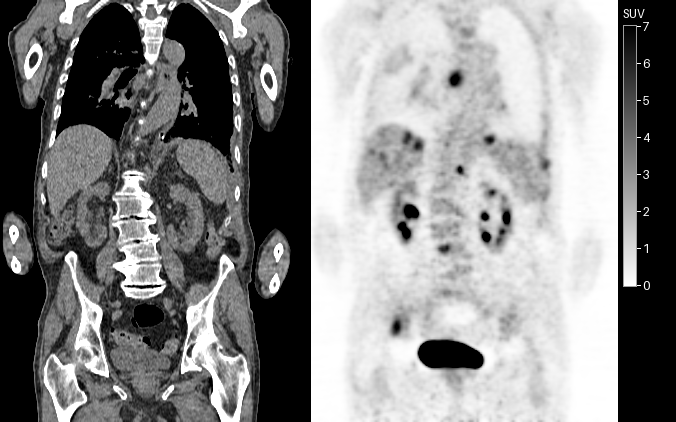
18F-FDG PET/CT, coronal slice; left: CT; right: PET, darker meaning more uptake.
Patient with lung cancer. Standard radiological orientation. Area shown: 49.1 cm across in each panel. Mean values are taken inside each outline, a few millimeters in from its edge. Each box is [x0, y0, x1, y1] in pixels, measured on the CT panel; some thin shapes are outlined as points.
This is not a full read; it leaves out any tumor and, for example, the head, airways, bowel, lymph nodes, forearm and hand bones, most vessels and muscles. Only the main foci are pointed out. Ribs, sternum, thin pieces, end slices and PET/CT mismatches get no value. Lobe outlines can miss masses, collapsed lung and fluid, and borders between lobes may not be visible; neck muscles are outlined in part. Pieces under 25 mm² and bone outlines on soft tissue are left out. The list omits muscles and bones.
The plane lies in the middle of the trunk.
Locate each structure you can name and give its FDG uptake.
On this slice:
Right adrenal gland: [108, 165, 111, 172]
Left kidney: [166, 184, 203, 252]; SUVmean about 4.4, above the liver
Right kidney: [76, 182, 109, 247]; SUVmean about 3.5, above the liver
Liver: [46, 124, 111, 215]; SUVmean about 2.5 outside the foci
Left lower lobe: [176, 64, 232, 147] and [183, 86, 187, 89]; SUVmean about 0.6, well below the liver
Right lower lobe: [56, 73, 130, 138] and [135, 58, 144, 63]; SUVmean about 0.7, well below the liver
Left upper lobe: [166, 4, 228, 80]; SUVmean about 0.4, well below the liver
Right upper lobe: [68, 4, 142, 78]; SUVmean about 0.7, well below the liver
Spleen: [176, 139, 230, 203]; SUVmean about 2.4, similar to the liver
Aorta: [137, 79, 180, 134] and [162, 41, 184, 67] and [127, 144, 134, 162]; SUVmean about 1.8, below the liver
Left iliac or femoral vein: [164, 296, 174, 305]
Increased uptake in or close to the left kidney lies at [170, 229, 180, 243], [185, 227, 194, 245] and [190, 208, 199, 226]; brightest of these: peak over SUV 7, where the scale ends. On PET there is increased uptake at [85, 201, 87, 205], [85, 221, 99, 241] and [90, 203, 107, 218], in or next to the right kidney (brightest of these: peak over SUV 7, where the scale ends).
Focal uptake in the chest, near the midline, at [137, 69, 152, 87]: peak over SUV 7, where the scale ends. A focus of increased uptake lies in the right hip bone, at [81, 319, 89, 333]; peak over SUV 7, where the scale ends. There is a focus of increased uptake in the liver (peak SUV 6.5 in this picture), at [101, 139, 111, 149]. There is a focus of increased uptake in the spine (peak SUV 6.5 in this picture), at [127, 244, 138, 252]. Focal uptake in the liver, at [92, 131, 100, 143]: peak SUV 6.0 in this picture.
There is increased uptake at [106, 339, 172, 368], [173, 135, 183, 143], [145, 165, 152, 173] and [231, 161, 236, 168] (highest among them: peak over SUV 7, where the scale ends).